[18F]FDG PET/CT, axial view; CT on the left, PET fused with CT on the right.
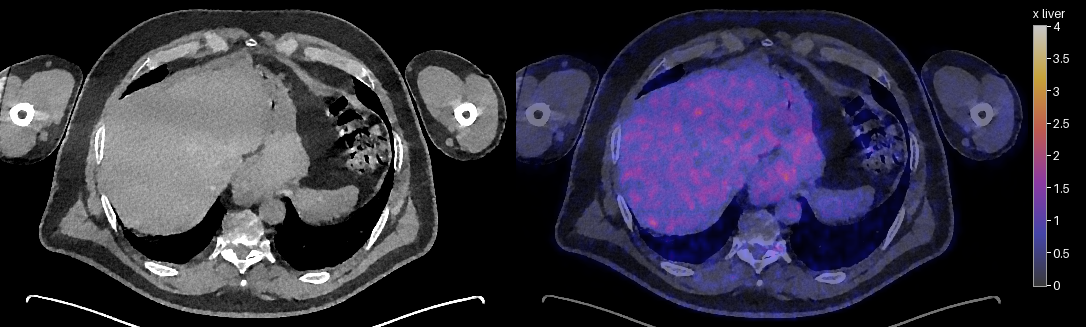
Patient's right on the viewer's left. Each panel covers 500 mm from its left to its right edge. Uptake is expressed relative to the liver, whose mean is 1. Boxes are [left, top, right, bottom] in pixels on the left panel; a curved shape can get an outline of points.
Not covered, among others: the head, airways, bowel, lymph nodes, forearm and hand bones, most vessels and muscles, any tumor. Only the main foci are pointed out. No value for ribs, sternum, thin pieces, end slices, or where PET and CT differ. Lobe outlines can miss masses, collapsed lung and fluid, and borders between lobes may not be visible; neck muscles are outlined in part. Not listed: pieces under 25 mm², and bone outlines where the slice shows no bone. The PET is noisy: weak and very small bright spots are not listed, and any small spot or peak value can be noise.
Lower chest and upper abdomen.
[{"structure": "liver", "location": "[101, 56, 266, 236]", "uptake": "mean uptake on this slice 1.1 times the whole liver's mean"}, {"structure": "left lower lobe", "location": "outline 393,163 392,188 386,205 372,233 354,254 332,267 307,270 293,267 282,256 276,248 275,237 284,224 287,200 297,219 308,228 341,225 375,201 and [382, 112, 389, 125]", "uptake": "mean uptake 0.3 times the liver's"}, {"structure": "right lower lobe", "location": "outline 218,200 225,211 214,234 208,245 186,262 150,259 124,236 124,232 129,231 141,240 160,241 188,234 206,219", "uptake": "mean uptake 0.4 times the liver's"}, {"structure": "right middle lobe", "location": "outline 161,65 165,65 166,71 160,78 124,91 130,83"}, {"structure": "left upper lobe", "location": "[355, 79, 384, 113]"}, {"structure": "spleen", "location": "[295, 186, 360, 219]", "uptake": "mean uptake 0.7 times the liver's"}, {"structure": "stomach", "location": "[255, 63, 311, 184]", "uptake": "mean uptake 1.1 times the liver's; in or next to it: peak uptake 2.1 times the liver's mean"}, {"structure": "aorta", "location": "[259, 198, 284, 224]", "uptake": "mean uptake 0.9 times the liver's"}, {"structure": "inferior vena cava", "location": "[217, 165, 232, 181]"}, {"structure": "left deep back muscles", "location": "[248, 266, 300, 294]", "uptake": "mean uptake 0.4 times the liver's"}, {"structure": "right deep back muscles", "location": "[177, 263, 236, 291]", "uptake": "mean uptake 0.4 times the liver's"}, {"structure": "left humerus", "location": "[454, 102, 478, 124]", "uptake": "mean uptake 0.2 times the liver's"}, {"structure": "right humerus", "location": "[9, 102, 34, 125]", "uptake": "mean uptake 0.2 times the liver's"}, {"structure": "vertebrae (parts of two levels)", "location": "[224, 249, 234, 256] and [247, 249, 260, 257] and [221, 254, 261, 274]"}, {"structure": "right ribs", "location": "[135, 61, 148, 74] and [95, 129, 103, 163] and [101, 196, 117, 234] and [209, 241, 222, 259] and [146, 263, 178, 276]"}, {"structure": "left ribs", "location": "[357, 69, 374, 88] and [394, 135, 402, 171] and [366, 209, 387, 249] and [262, 241, 273, 261] and [300, 273, 327, 283]"}]